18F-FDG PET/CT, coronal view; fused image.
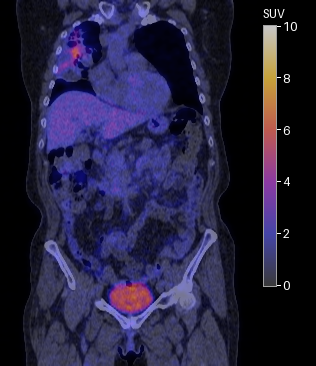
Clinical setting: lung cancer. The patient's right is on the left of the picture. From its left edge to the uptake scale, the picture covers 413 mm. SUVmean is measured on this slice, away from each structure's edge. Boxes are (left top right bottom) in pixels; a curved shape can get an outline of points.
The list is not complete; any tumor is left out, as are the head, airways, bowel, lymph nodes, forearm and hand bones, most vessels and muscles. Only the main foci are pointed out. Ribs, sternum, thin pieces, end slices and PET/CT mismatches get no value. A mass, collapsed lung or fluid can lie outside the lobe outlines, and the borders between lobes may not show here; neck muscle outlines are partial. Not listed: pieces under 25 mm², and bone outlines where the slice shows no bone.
The plane lies in the front part of the trunk.
Urinary bladder, (109 287 152 312), peak SUV 6.7 in this picture. Gallbladder: (76 135 83 142). The liver is at (46 92 150 151), SUVmean 2.5. Left lower lobe at (182 101 201 113). The right lower lobe is at (50 81 93 102), SUVmean 0.7. Right middle lobe at (78 64 81 67). Left upper lobe, (135 23 197 104), SUVmean 0.3. The right upper lobe is at (80 23 100 61), SUVmean 0.9. The pancreas is at (104 150 124 185) and (139 137 151 151), SUVmean 1.7. Stomach, (147 114 168 134), SUVmean 2.0. Myocardium, (127 71 171 112), SUVmean 2.0. The right atrium is at (89 62 116 104), SUVmean 1.4. Left ventricle, (138 77 165 108), SUVmean 1.6. Right ventricle, outline 128,64 133,64 134,66 145,66 146,68 146,70 144,70 143,72 139,72 138,74 136,74 135,76 133,76 132,78 130,79 129,82 127,83 127,87 126,88 126,91 127,92 127,98 129,99 129,102 132,108 125,108 124,106 120,106 119,104 116,104 116,98 117,97 117,84 116,83 116,81 129,81 131,78 131,75 130,74 130,69 128,68, SUVmean 1.4. The aorta is at (107 30 126 78) and (123 197 127 211), SUVmean 1.5. Left external iliac artery: (160 278 163 282). Right external iliac or femoral artery at (95 283 98 286). Left external iliac or femoral vein: (156 282 162 292). Right external iliac or femoral vein at (95 285 102 296). The portal and splenic vein is at (122 148 126 153) and (133 145 138 149). Pulmonary artery, (127 53 145 65), SUVmean 1.4. The left gluteus medius is at (207 244 222 292), SUVmean 0.7. The right gluteus medius is at (37 265 49 294), SUVmean 0.6. The left gluteus minimus is at (196 255 210 296), SUVmean 0.6. Right gluteus minimus (50 255 61 286): SUVmean 0.6. The left iliopsoas is at outline 200,240 198,251 185,268 179,281 171,286 166,286 161,267 161,257 164,257 171,267 178,265 193,251 and (179 304 199 329), SUVmean 0.9. The right iliopsoas is at (64 259 93 327), SUVmean 0.7. Left ilium, acetabulum and pubic bone outline 205,229 211,229 216,237 199,259 190,280 192,282 190,288 179,293 176,303 172,303 162,309 156,307 143,319 140,326 132,327 131,317 143,312 161,293 166,293 182,281 186,268 200,249: SUVmean 1.3. The right ilium is at outline 48,240 55,242 61,258 74,280 74,288 70,288 67,278 54,255 46,251 45,242, SUVmean 1.4. Right pubic bone, outline 101,298 116,312 129,319 129,327 121,326 110,312 97,307 97,302, SUVmean 1.7. Left clavicle, (136 2 149 16), SUVmean 1.5. The right clavicle is at (99 2 113 18), SUVmean 1.4. The left femur is at (179 293 195 311), SUVmean 0.8. Right ribs: (88 13 102 23) and (73 23 80 27) and (61 32 65 37) and (56 47 61 53) and (53 66 57 72) and (50 81 53 89) and (43 98 49 106) and (41 118 45 127) and (39 139 42 147). Left ribs at (141 13 157 23) and (168 21 174 25) and (181 28 185 35) and (186 43 190 50) and (191 62 194 68) and (194 77 199 85) and (199 94 204 102) and (205 116 208 125) and (208 137 212 145).
Focal uptake in the chest, right of the midline, at (69 43 81 63): peak SUV 5.9 in this picture. A focus of increased uptake lies in the chest, right of the midline, at (61 62 67 67); peak SUV 3.8 in this picture.